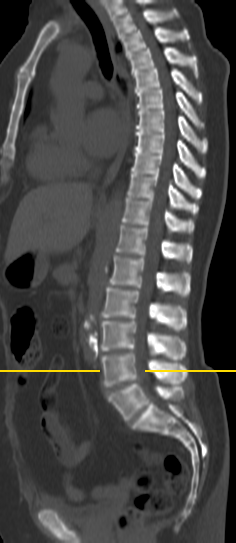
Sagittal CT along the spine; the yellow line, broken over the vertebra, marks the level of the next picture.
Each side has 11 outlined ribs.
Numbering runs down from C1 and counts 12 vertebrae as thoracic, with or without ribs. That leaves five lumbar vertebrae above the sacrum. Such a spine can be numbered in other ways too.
The slice is at L4.
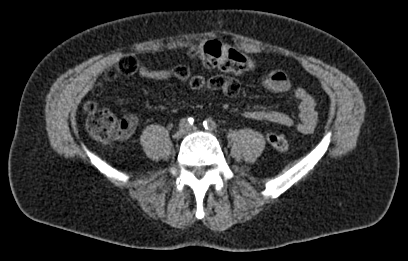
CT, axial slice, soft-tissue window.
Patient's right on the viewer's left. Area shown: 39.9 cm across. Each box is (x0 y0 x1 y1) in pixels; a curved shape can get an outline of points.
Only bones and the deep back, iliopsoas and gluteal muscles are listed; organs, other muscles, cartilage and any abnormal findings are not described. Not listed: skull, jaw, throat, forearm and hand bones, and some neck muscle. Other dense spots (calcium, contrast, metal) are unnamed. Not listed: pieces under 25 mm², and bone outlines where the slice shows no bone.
The L4 vertebra is at (178 133 232 177) and outline 184,172 198,181 207,173 215,172 217,181 210,182 201,199 203,217 196,215 198,201 193,189 187,183 181,189 178,188. The left ilium is at outline 327,132 330,132 330,137 326,151 314,165 277,197 265,197 262,194 265,184 283,175 312,152. Right ilium: outline 82,144 108,166 117,172 124,173 127,180 117,181 108,177 91,163. Left deep back muscles: (207 186 261 228). Right deep back muscles: (133 179 193 225). Left psoas at (228 129 263 161). Right psoas at (141 126 172 158).